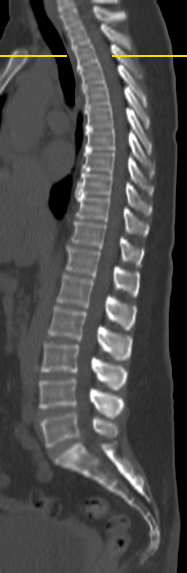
Sagittal CT along the spine; the yellow line, broken over the vertebra, marks the level of the next picture.
The line crosses the T3 vertebral body.
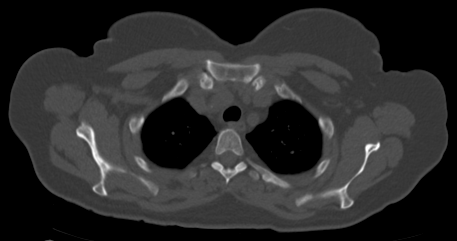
CT, axial slice, bone window.
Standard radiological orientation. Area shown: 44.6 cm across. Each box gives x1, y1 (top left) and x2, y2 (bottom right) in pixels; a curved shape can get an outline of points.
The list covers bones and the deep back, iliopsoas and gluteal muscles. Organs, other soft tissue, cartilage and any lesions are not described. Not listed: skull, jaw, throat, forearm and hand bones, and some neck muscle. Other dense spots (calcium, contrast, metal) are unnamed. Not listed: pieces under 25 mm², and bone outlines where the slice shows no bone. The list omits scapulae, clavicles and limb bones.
Anatomy:
- T3 vertebra: x1=215 y1=129 x2=243 y2=155 and x1=212 y1=163 x2=246 y2=180
- Part of T4: x1=250 y1=170 x2=259 y2=179 and x1=236 y1=163 x2=245 y2=166
- Left 1st rib: x1=275 y1=84 x2=301 y2=102
- Left 2nd rib: x1=320 y1=118 x2=332 y2=137
- Left 3rd rib: x1=313 y1=160 x2=328 y2=177
- Left 4th rib: x1=248 y1=160 x2=288 y2=186
- Right 1st rib: x1=163 y1=75 x2=189 y2=102
- Right 2nd rib: x1=129 y1=118 x2=143 y2=132
- Right 3rd rib: x1=135 y1=156 x2=151 y2=171
- Sternum: x1=203 y1=60 x2=262 y2=83
- Left deep back muscles: x1=232 y1=173 x2=263 y2=196
- Right deep back muscles: x1=192 y1=170 x2=223 y2=192